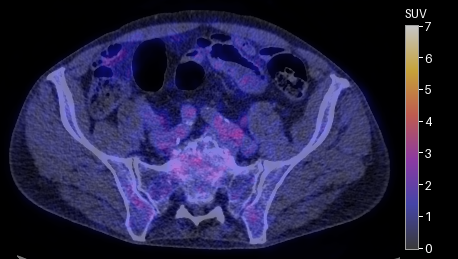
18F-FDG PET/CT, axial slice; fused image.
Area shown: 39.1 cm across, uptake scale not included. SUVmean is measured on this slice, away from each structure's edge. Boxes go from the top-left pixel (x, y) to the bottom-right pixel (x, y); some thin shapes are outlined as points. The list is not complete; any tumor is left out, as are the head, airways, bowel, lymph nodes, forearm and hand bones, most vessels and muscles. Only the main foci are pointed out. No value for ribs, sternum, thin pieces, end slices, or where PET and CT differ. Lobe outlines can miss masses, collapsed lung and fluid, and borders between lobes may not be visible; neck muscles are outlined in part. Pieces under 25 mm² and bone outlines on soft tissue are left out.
Pelvis.
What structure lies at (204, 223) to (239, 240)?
Left paraspinal muscles, mean SUV 0.7.
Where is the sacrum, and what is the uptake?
At (134, 146) to (261, 217) and (176, 206) to (224, 225); mean SUV 1.5.
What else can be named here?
Right gluteus medius: outline (33, 104) (41, 107) (50, 131) (60, 143) (89, 159) (109, 176) (121, 200) (119, 206) (111, 205) (81, 186) (48, 177) (37, 168) (28, 148) (25, 123) (28, 109); mean SUV 0.7
Right iliac vein: (148, 130) to (170, 148); mean SUV 1.6
Right iliac bone: outline (60, 67) (64, 69) (62, 72) (72, 95) (76, 122) (84, 135) (99, 149) (132, 159) (139, 195) (153, 210) (144, 240) (134, 240) (128, 232) (125, 225) (127, 209) (113, 172) (63, 125) (59, 95) (48, 78); mean SUV 1.3
Left gluteus medius: outline (354, 106) (363, 110) (367, 127) (367, 146) (360, 159) (360, 172) (350, 179) (314, 189) (283, 211) (273, 214) (271, 207) (279, 190) (299, 167) (339, 142); mean SUV 0.7
Right iliac artery: (171, 106) to (195, 135) and (134, 96) to (161, 129); mean SUV 1.6
Left iliac bone: outline (331, 75) (346, 79) (349, 85) (336, 96) (329, 131) (323, 142) (284, 176) (267, 209) (266, 240) (251, 243) (242, 215) (256, 199) (264, 161) (289, 158) (307, 143) (327, 98); mean SUV 1.3
Left gluteus minimus: outline (341, 93) (349, 95) (349, 114) (335, 140) (323, 151) (317, 151) (330, 131) (334, 106); mean SUV 0.8
Left iliopsoas muscle: (247, 81) to (329, 158); mean SUV 0.9
Right gluteus minimus: outline (45, 89) (53, 93) (59, 122) (82, 149) (68, 145) (51, 131) (43, 108); mean SUV 0.8
Left gluteus maximus: (273, 192) to (335, 232); mean SUV 0.6
Left iliac artery: outline (205, 107) (215, 109) (235, 124) (255, 143) (255, 149) (252, 152) (245, 151) (235, 137) (207, 120) (202, 112); mean SUV 1.7
Left iliac vein: (207, 124) to (239, 154); mean SUV 1.6
Right iliopsoas muscle: (73, 90) to (143, 154); mean SUV 0.8
Right gluteus maximus: (57, 187) to (121, 229); mean SUV 0.6
Right paraspinal muscles: (156, 218) to (190, 239); mean SUV 0.7